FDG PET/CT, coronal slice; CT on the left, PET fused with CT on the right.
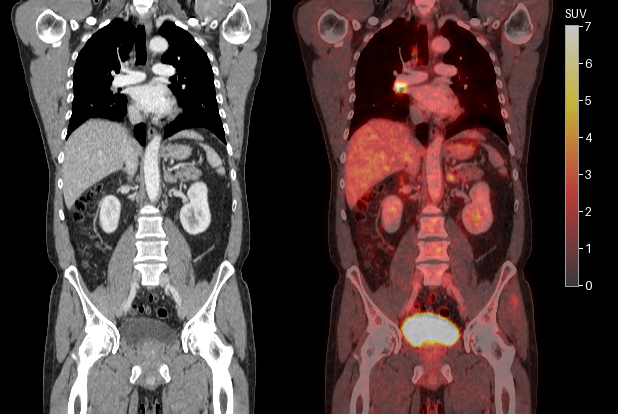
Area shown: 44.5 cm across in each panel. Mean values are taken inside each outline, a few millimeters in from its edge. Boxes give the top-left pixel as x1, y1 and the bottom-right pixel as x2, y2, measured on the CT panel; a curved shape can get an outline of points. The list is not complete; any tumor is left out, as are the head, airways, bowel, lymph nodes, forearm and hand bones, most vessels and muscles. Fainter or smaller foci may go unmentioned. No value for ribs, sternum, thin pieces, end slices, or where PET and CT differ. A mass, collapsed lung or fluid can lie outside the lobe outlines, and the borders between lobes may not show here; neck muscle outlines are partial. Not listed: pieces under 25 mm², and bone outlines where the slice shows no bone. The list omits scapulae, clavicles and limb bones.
The plane lies in the middle of the trunk.
Outlined structures:
- Left adrenal: x1=163 y1=167 x2=175 y2=183
- Right adrenal: x1=122 y1=169 x2=125 y2=171
- Left kidney: x1=180 y1=182 x2=210 y2=233; mean SUV 2.3, similar to the liver
- Right kidney: x1=99 y1=195 x2=119 y2=233; mean SUV 2.2, below the liver
- Liver: x1=62 y1=120 x2=130 y2=209 and x1=172 y1=131 x2=199 y2=138 and x1=134 y1=142 x2=140 y2=154; mean SUV 2.6
- Lower lobe of the left lung: x1=164 y1=86 x2=224 y2=143; mean SUV 0.6, well below the liver
- Lower lobe of the right lung: x1=66 y1=92 x2=126 y2=138 and x1=134 y1=124 x2=144 y2=145; mean SUV 0.6, well below the liver
- Middle lobe of the right lung: x1=73 y1=84 x2=113 y2=96
- Upper lobe of the left lung: x1=159 y1=22 x2=212 y2=96; mean SUV 0.5, well below the liver
- Upper lobe of the right lung: x1=73 y1=19 x2=133 y2=87; mean SUV 0.5, well below the liver
- Pancreas: x1=175 y1=167 x2=201 y2=181; mean SUV 1.5, below the liver
- Spleen: outline 199,142 210,146 217,154 220,159 220,166 224,170 223,175 209,164
- Stomach with its contents: x1=162 y1=144 x2=190 y2=160; mean SUV 2.2, below the liver
- Heart muscle: x1=170 y1=109 x2=175 y2=115
- Left atrium: x1=130 y1=82 x2=169 y2=115; mean SUV 2.1, below the liver
- Right atrium: x1=128 y1=105 x2=138 y2=117
- Aorta: x1=143 y1=135 x2=160 y2=199 and x1=150 y1=37 x2=166 y2=51; mean SUV 2.0, below the liver
- Left iliac or femoral artery: x1=169 y1=287 x2=180 y2=302
- Right iliac or femoral artery: x1=124 y1=285 x2=135 y2=310
- Left iliac or femoral vein: x1=159 y1=272 x2=168 y2=286 and x1=177 y1=303 x2=184 y2=317; mean SUV 1.9, below the liver
- Right iliac or femoral vein: x1=131 y1=270 x2=139 y2=286 and x1=115 y1=305 x2=123 y2=317
- IVC: x1=124 y1=140 x2=136 y2=175 and x1=128 y1=111 x2=141 y2=125; mean SUV 2.5, similar to the liver
- Portal or splenic vein: x1=173 y1=163 x2=185 y2=169
- Pulmonary artery: x1=114 y1=71 x2=144 y2=85 and x1=152 y1=64 x2=173 y2=76; mean SUV 1.8 outside the focus, below the liver
- Left gluteus medius: x1=224 y1=275 x2=243 y2=338; mean SUV 1.3
- Right gluteus medius: x1=54 y1=287 x2=72 y2=347; mean SUV 0.7
- Left gluteus minimus: x1=216 y1=290 x2=229 y2=338; mean SUV 1.0
- Right gluteus minimus: x1=70 y1=287 x2=81 y2=342; mean SUV 0.8
- Left iliopsoas muscle: x1=166 y1=219 x2=217 y2=316; mean SUV 0.8
- Right iliopsoas muscle: x1=81 y1=229 x2=135 y2=319; mean SUV 0.9
- Left pelvic bone: outline 223,260 228,260 233,271 224,279 215,296 215,306 212,311 212,321 215,329 213,331 197,331 190,338 188,336 185,341 185,351 181,346 183,328 188,320 197,314 197,311 207,301 216,286 220,264 and x1=159 y1=363 x2=169 y2=381; mean SUV 1.1
- Right pelvic bone: outline 70,264 76,270 78,282 86,297 103,317 112,322 119,333 119,346 114,353 112,351 114,343 110,338 102,332 89,334 85,331 87,318 82,308 81,298 73,283 65,276 65,270 and x1=130 y1=365 x2=139 y2=383; mean SUV 1.1
- Vertebrae (parts of six levels): x1=133 y1=0 x2=152 y2=6 and x1=136 y1=7 x2=147 y2=14 and x1=140 y1=204 x2=158 y2=213 and x1=136 y1=217 x2=165 y2=237 and x1=134 y1=242 x2=166 y2=259 and x1=136 y1=264 x2=165 y2=284; mean SUV 2.4
- Right ribs: x1=99 y1=21 x2=109 y2=27 and x1=82 y1=36 x2=89 y2=40 and x1=73 y1=52 x2=77 y2=59 and x1=68 y1=67 x2=72 y2=76 and x1=67 y1=81 x2=72 y2=87 and x1=67 y1=94 x2=72 y2=102 and x1=66 y1=111 x2=70 y2=119 and x1=62 y1=129 x2=66 y2=138 and x1=58 y1=152 x2=62 y2=162 and x1=57 y1=180 x2=61 y2=188 and x1=59 y1=210 x2=63 y2=218
- Left ribs: x1=175 y1=22 x2=186 y2=29 and x1=195 y1=37 x2=203 y2=44 and x1=207 y1=54 x2=212 y2=61 and x1=213 y1=67 x2=217 y2=74 and x1=214 y1=81 x2=219 y2=87 and x1=216 y1=96 x2=221 y2=102 and x1=219 y1=109 x2=224 y2=117 and x1=223 y1=124 x2=228 y2=134 and x1=227 y1=144 x2=231 y2=154 and x1=232 y1=170 x2=234 y2=179 and x1=232 y1=200 x2=235 y2=209
There is a focus of increased uptake at the edge of the pulmonary artery (peak above the display maximum of SUV 7), at x1=112 y1=82 x2=124 y2=93.
There is also increased uptake at x1=119 y1=313 x2=176 y2=346 (peak above the display maximum of SUV 7).